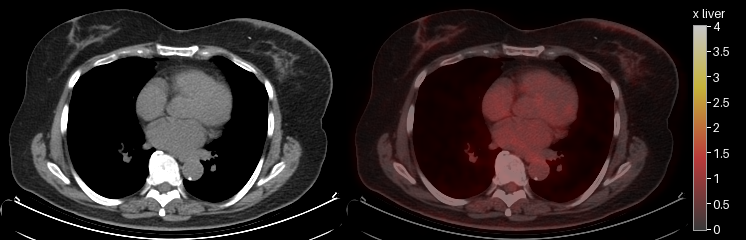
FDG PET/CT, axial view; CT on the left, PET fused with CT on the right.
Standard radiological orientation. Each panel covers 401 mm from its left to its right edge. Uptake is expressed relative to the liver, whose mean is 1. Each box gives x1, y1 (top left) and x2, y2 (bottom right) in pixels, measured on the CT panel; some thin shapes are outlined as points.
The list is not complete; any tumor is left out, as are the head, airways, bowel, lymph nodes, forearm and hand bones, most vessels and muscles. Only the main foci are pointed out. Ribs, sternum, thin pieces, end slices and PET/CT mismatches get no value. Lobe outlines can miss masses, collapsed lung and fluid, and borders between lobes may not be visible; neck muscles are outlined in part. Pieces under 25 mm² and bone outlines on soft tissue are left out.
Thoracic level.
[{"structure": "left lower lobe", "location": "x1=183 y1=139 x2=262 y2=201", "uptake": "mean uptake 0.3 times the liver's"}, {"structure": "right lower lobe", "location": "x1=68 y1=127 x2=154 y2=197", "uptake": "mean uptake 0.3 times the liver's"}, {"structure": "right middle lobe", "location": "x1=68 y1=57 x2=154 y2=137", "uptake": "mean uptake 0.2 times the liver's"}, {"structure": "left upper lobe", "location": "x1=210 y1=56 x2=267 y2=145", "uptake": "mean uptake 0.2 times the liver's"}, {"structure": "myocardium", "location": "outline 215,82 229,90 232,109 223,126 210,134 206,130 220,117 223,97 214,92 199,105 193,105 187,100"}, {"structure": "left atrium", "location": "x1=149 y1=121 x2=203 y2=152", "uptake": "mean uptake 0.8 times the liver's"}, {"structure": "right atrium", "location": "x1=135 y1=78 x2=169 y2=121", "uptake": "mean uptake 0.7 times the liver's"}, {"structure": "left ventricle", "location": "x1=183 y1=93 x2=223 y2=129", "uptake": "mean uptake 0.7 times the liver's"}, {"structure": "right ventricle", "location": "x1=162 y1=69 x2=214 y2=98", "uptake": "mean uptake 0.6 times the liver's"}, {"structure": "aorta", "location": "x1=182 y1=159 x2=203 y2=179 and x1=167 y1=102 x2=176 y2=115", "uptake": "mean uptake 0.7 times the liver's"}, {"structure": "left deep back muscles", "location": "x1=167 y1=202 x2=198 y2=216", "uptake": "mean uptake 0.3 times the liver's"}, {"structure": "right deep back muscles", "location": "x1=126 y1=199 x2=157 y2=213", "uptake": "mean uptake 0.4 times the liver's"}, {"structure": "left scapula", "location": "x1=258 y1=162 x2=284 y2=185"}, {"structure": "right scapula", "location": "x1=48 y1=163 x2=68 y2=183"}, {"structure": "sternum", "location": "x1=159 y1=46 x2=192 y2=55"}, {"structure": "vertebrae (parts of three levels)", "location": "x1=159 y1=156 x2=173 y2=162 and x1=150 y1=157 x2=178 y2=185 and x1=147 y1=192 x2=179 y2=205 and x1=159 y1=209 x2=163 y2=215"}, {"structure": "right ribs", "location": "x1=94 y1=56 x2=112 y2=65 and x1=69 y1=71 x2=79 y2=88 and x1=61 y1=107 x2=67 y2=133 and outline 76,178 95,194 103,198 117,200 120,203 108,205 95,201 82,189 and x1=142 y1=178 x2=150 y2=191"}, {"structure": "left ribs", "location": "x1=237 y1=61 x2=255 y2=73 and x1=265 y1=82 x2=272 y2=98 and x1=267 y1=114 x2=272 y2=136 and outline 260,161 262,162 259,172 247,191 234,203 224,206 246,185 and x1=178 y1=181 x2=184 y2=194"}]